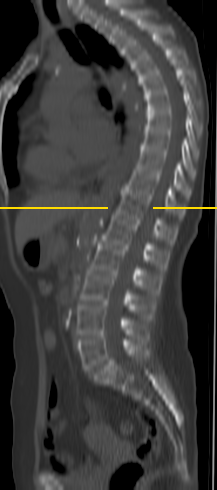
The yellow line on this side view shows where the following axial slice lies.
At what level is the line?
The line runs through the body of T12.
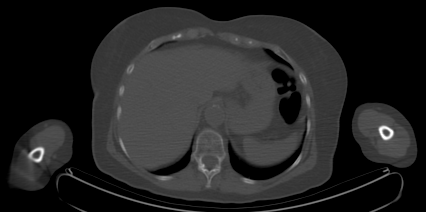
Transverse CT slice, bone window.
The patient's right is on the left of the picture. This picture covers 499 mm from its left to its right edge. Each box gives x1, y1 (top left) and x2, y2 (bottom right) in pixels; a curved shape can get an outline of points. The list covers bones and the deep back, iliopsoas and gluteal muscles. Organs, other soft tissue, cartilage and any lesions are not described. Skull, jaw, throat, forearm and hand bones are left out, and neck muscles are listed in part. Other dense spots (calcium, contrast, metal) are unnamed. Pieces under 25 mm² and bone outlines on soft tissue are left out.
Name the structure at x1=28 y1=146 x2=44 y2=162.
Right humerus.
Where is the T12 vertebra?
At x1=194 y1=130 x2=224 y2=168.
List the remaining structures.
Left 9th rib: x1=307 y1=120 x2=310 y2=133
Left 11th rib: x1=242 y1=178 x2=255 y2=183
Part of T11: x1=199 y1=168 x2=219 y2=187
Left deep back muscles: x1=213 y1=173 x2=252 y2=192
Right 11th rib: x1=156 y1=176 x2=172 y2=179
Right 10th rib: x1=119 y1=138 x2=127 y2=155
Right 6th rib: x1=147 y1=42 x2=153 y2=49
Left 8th rib: x1=306 y1=95 x2=310 y2=106
Right 8th rib: x1=119 y1=85 x2=123 y2=95
Left 7th rib: x1=299 y1=73 x2=306 y2=84
Left 6th rib: x1=277 y1=50 x2=290 y2=61
Left humerus: x1=379 y1=125 x2=393 y2=140
Right 7th rib: x1=127 y1=64 x2=133 y2=73
Right 9th rib: x1=117 y1=106 x2=120 y2=118
Left 10th rib: x1=289 y1=154 x2=301 y2=169
Right deep back muscles: x1=171 y1=171 x2=204 y2=189